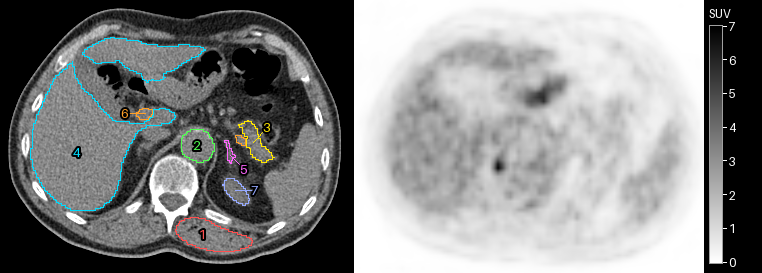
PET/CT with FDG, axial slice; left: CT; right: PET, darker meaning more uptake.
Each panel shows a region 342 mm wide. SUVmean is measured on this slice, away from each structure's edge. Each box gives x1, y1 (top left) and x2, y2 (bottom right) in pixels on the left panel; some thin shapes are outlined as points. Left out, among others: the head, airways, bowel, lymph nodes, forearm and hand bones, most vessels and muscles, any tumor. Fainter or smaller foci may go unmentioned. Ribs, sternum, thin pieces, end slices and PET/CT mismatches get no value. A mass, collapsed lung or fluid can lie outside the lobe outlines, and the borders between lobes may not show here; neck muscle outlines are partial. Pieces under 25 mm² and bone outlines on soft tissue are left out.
Abdomen.
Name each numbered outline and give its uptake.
1: left deep back muscles, SUVmean 1.0
2: aorta, SUVmean 2.1
3: pancreas, SUVmean 1.6
4: liver, SUVmean 2.6
5: left adrenal gland
6: portal and splenic vein
7: left kidney
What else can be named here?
Right adrenal gland: x1=138 y1=141 x2=155 y2=154
Gallbladder: x1=73 y1=55 x2=108 y2=108; SUVmean 1.6
Spleen: x1=264 y1=123 x2=320 y2=217; SUVmean 2.0
Stomach: x1=144 y1=49 x2=226 y2=107; SUVmean 2.6; in or next to it: peak SUV 5.8 in this picture
Inferior vena cava: x1=142 y1=126 x2=169 y2=140; SUVmean 2.1
Right deep back muscles: x1=93 y1=215 x2=161 y2=242; SUVmean 1.0
Vertebra: x1=149 y1=155 x2=197 y2=231; SUVmean 2.5
Right ribs: x1=56 y1=57 x2=64 y2=68 and x1=33 y1=94 x2=41 y2=110 and x1=22 y1=134 x2=28 y2=156 and x1=33 y1=181 x2=46 y2=199 and x1=126 y1=202 x2=140 y2=212 and x1=65 y1=212 x2=84 y2=224
Left ribs: x1=315 y1=106 x2=322 y2=123 and x1=323 y1=148 x2=328 y2=168 and x1=301 y1=197 x2=315 y2=214 and x1=206 y1=210 x2=231 y2=224 and x1=269 y1=221 x2=285 y2=233
There is increased uptake at x1=140 y1=159 x2=149 y2=171 (peak SUV 6.7 in this picture).